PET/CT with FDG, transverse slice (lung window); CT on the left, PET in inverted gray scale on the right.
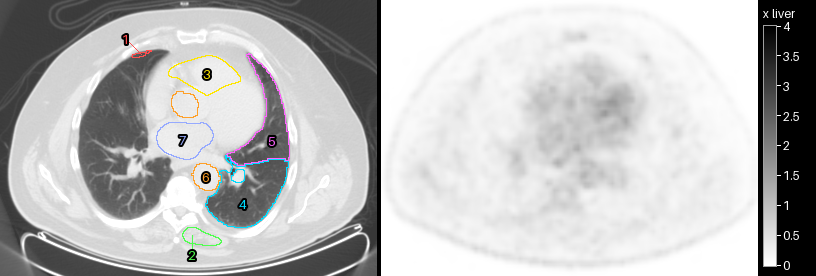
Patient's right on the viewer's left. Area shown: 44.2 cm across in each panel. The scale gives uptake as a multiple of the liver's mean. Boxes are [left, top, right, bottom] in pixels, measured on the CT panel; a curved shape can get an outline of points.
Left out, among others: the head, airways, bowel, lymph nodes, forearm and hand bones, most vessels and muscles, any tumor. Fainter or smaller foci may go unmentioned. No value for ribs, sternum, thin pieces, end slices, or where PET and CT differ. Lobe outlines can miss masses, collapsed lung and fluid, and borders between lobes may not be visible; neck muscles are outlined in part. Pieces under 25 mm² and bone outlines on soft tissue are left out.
Chest.
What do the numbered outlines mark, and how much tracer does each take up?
1: right upper lobe
2: left deep back muscles, mean uptake 0.3 times the liver's
3: right ventricle, mean uptake 0.7 times the liver's
4: left lower lobe, mean uptake 0.3 times the liver's
5: left upper lobe, mean uptake 0.3 times the liver's
6: aorta, mean uptake 0.9 times the liver's
7: left atrium, mean uptake 0.9 times the liver's
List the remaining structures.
Right lower lobe: [79, 125, 172, 218]; mean uptake 0.3 times the liver's
Right middle lobe: [80, 49, 167, 136]; mean uptake 0.2 times the liver's
Myocardium: [207, 82, 262, 144]; mean uptake 1.0 times the liver's
Right atrium: [145, 74, 170, 118]; mean uptake 0.8 times the liver's
Left ventricle: [214, 98, 247, 130] and [206, 106, 208, 113]
Right deep back muscles: [138, 222, 173, 242]; mean uptake 0.4 times the liver's
Left scapula: [289, 176, 329, 221]
Right scapula: [40, 165, 68, 201]
Sternum: [177, 31, 205, 43]
Vertebrae (parts of three levels): [166, 178, 196, 210] and [164, 211, 174, 216] and [163, 214, 197, 231] and [174, 237, 178, 242]; mean uptake 0.7 times the liver's
Right ribs: [87, 72, 99, 93] and [72, 109, 79, 129] and [71, 148, 79, 170] and outline 161,202 164,208 162,211 136,226 114,226 99,217 100,214 116,221 131,221 156,211
Left ribs: [256, 53, 275, 76] and [288, 119, 296, 144] and [287, 164, 296, 188] and outline 274,210 276,213 272,220 256,234 236,237 229,234 248,230 258,225 and [199, 211, 205, 220]